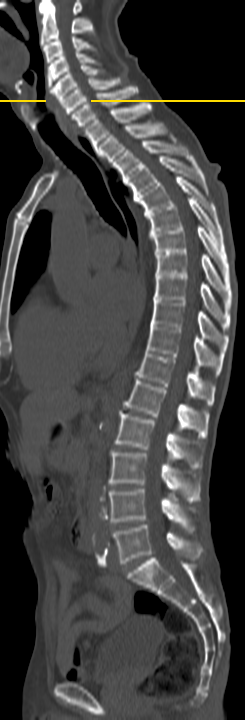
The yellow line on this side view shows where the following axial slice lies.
The slice is at C6.
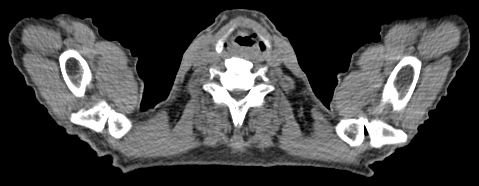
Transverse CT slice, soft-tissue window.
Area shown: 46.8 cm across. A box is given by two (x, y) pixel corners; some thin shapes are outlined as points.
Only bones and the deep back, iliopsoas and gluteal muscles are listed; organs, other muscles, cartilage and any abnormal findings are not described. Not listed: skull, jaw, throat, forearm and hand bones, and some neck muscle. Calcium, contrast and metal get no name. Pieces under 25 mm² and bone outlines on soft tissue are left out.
Anatomy:
C6 vertebra: (210, 59)-(267, 87)
Part of C7: outline (208, 83) (223, 88) (238, 102) (250, 92) (251, 89) (246, 87) (250, 84) (252, 88) (269, 85) (272, 89) (264, 95) (261, 103) (248, 106) (241, 123) (236, 125) (228, 104) (216, 101) (203, 87) and (221, 80)-(229, 87)
Left clavicle: (336, 118)-(364, 145)
Right clavicle: (108, 110)-(131, 136)
Left humerus: (372, 55)-(420, 115)
Right humerus: (60, 49)-(91, 97)
Left scapula: (364, 112)-(405, 147)
Right scapula: (71, 101)-(110, 131)
Left deep back muscles (part): (246, 109)-(274, 142)
Right deep back muscles (part): (198, 106)-(228, 139)